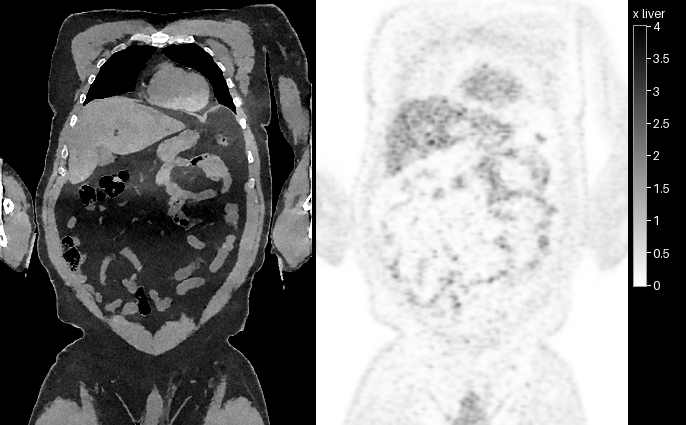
FDG PET/CT, coronal slice; left: CT; right: PET, darker meaning more uptake.
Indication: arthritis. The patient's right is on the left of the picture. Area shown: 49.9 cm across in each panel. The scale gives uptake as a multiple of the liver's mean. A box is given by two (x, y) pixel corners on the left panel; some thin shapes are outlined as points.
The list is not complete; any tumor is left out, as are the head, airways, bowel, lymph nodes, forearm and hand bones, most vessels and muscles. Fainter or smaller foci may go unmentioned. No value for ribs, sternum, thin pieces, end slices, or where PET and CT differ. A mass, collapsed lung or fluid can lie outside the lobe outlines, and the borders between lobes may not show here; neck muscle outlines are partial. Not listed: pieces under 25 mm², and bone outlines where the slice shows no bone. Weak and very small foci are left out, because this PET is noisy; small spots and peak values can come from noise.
The plane lies in the front part of the trunk.
Structures:
Liver: (68, 95)-(184, 183) and (156, 144)-(160, 153); mean uptake on this slice 1.0 times the whole liver's mean
Right middle lobe: (84, 64)-(143, 101); mean uptake 0.2 times the liver's
Left upper lobe: outline (187, 42) (195, 42) (201, 46) (221, 69) (221, 74) (228, 85) (228, 91) (235, 109) (218, 100) (210, 80) (202, 71) (174, 60) (163, 51) (165, 46) (181, 45); mean uptake 0.2 times the liver's
Right upper lobe: (103, 45)-(155, 66); mean uptake 0.2 times the liver's
Stomach: (157, 129)-(198, 159); mean uptake 0.7 times the liver's
Myocardium: (175, 71)-(210, 111); mean uptake 0.5 times the liver's
Left ventricle: (183, 77)-(204, 104); mean uptake 1.0 times the liver's
Right ventricle: (147, 61)-(185, 110); mean uptake 0.9 times the liver's
Sternum: (150, 31)-(169, 45)
Right ribs: (112, 44)-(123, 51) and (96, 59)-(104, 66) and (88, 75)-(93, 83) and (80, 94)-(84, 101) and (70, 115)-(76, 125) and (62, 146)-(67, 156)
Left ribs: (183, 35)-(194, 41) and (204, 47)-(213, 54) and (218, 62)-(224, 70) and (227, 79)-(232, 86) and (233, 97)-(240, 105) and (240, 119)-(245, 126) and (249, 151)-(252, 161)